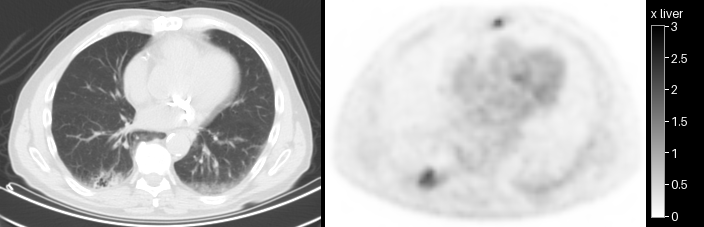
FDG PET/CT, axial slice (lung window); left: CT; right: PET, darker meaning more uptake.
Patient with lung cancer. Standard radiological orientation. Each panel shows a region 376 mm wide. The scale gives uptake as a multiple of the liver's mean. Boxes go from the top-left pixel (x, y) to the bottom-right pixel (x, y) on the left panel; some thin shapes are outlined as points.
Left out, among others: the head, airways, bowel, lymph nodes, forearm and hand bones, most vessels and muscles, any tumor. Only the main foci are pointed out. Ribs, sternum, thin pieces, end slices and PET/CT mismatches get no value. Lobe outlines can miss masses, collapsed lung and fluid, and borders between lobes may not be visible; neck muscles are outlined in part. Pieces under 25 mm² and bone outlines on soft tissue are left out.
Chest.
[{"structure": "left lower lobe", "location": "(174, 120) to (270, 194)", "uptake": "mean uptake 0.3 times the liver's"}, {"structure": "right lower lobe", "location": "(51, 108) to (162, 188)", "uptake": "mean uptake 0.3 times the liver's"}, {"structure": "right middle lobe", "location": "(52, 31) to (150, 112)", "uptake": "mean uptake 0.2 times the liver's"}, {"structure": "left upper lobe", "location": "(204, 29) to (274, 129)", "uptake": "mean uptake 0.2 times the liver's"}, {"structure": "myocardium", "location": "outline (209, 53) (226, 57) (232, 66) (233, 77) (229, 92) (221, 104) (207, 115) (201, 115) (199, 110) (211, 101) (221, 86) (220, 68) (215, 63) (206, 63) (190, 81) (182, 79) (179, 73) (198, 57)", "uptake": "mean uptake 0.9 times the liver's"}, {"structure": "left atrium", "location": "(139, 98) to (196, 129)", "uptake": "mean uptake 0.7 times the liver's"}, {"structure": "right atrium", "location": "(122, 55) to (147, 102)", "uptake": "mean uptake 0.7 times the liver's"}, {"structure": "left ventricle", "location": "(172, 63) to (221, 109)", "uptake": "mean uptake 0.8 times the liver's"}, {"structure": "right ventricle", "location": "(159, 38) to (200, 71)", "uptake": "mean uptake 0.6 times the liver's"}, {"structure": "aorta", "location": "(148, 67) to (169, 98) and (166, 132) to (189, 156)", "uptake": "mean uptake 0.7 times the liver's"}, {"structure": "left deep back muscles", "location": "(160, 193) to (193, 209)", "uptake": "mean uptake 0.4 times the liver's"}, {"structure": "right deep back muscles", "location": "(110, 191) to (150, 208)", "uptake": "mean uptake 0.4 times the liver's"}, {"structure": "left scapula", "location": "(269, 149) to (289, 174)"}, {"structure": "right scapula", "location": "(30, 148) to (48, 170)"}, {"structure": "sternum", "location": "(155, 18) to (181, 30)"}, {"structure": "vertebrae (parts of two levels)", "location": "(136, 145) to (169, 174) and (137, 182) to (169, 195) and (153, 199) to (157, 205)"}, {"structure": "right ribs", "location": "(73, 27) to (107, 55) and (46, 84) to (54, 100) and (43, 111) to (50, 127) and (48, 139) to (55, 156) and (67, 178) to (93, 195)"}, {"structure": "left ribs", "location": "(243, 38) to (271, 70) and (275, 92) to (282, 113) and (268, 126) to (278, 145) and (251, 159) to (264, 179) and (199, 196) to (226, 203)"}]
Focal uptake in the chest, right of the midline, next to the right lower lobe, at (95, 171) to (109, 185): peak uptake 2.0 times the liver's mean.